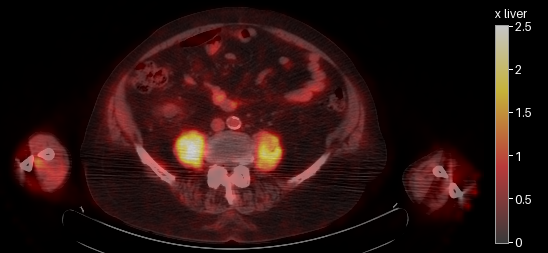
[18F]FDG PET/CT, transverse slice; fused image.
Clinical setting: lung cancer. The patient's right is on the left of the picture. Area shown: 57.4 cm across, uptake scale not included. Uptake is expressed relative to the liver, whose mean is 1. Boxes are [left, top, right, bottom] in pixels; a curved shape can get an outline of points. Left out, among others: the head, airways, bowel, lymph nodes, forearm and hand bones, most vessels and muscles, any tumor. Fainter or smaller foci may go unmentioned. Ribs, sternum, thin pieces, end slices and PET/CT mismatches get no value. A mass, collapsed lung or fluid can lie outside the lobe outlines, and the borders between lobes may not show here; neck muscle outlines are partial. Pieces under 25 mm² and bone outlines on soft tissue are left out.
Level of the iliac crests.
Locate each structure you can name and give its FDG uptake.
On this slice:
Right kidney: [159, 104, 178, 117]
Aorta: [228, 117, 238, 127]
Inferior vena cava: [210, 118, 224, 130]
Left deep back muscles: [238, 185, 279, 213]; mean uptake 0.3 times the liver's
Right deep back muscles: [179, 183, 225, 213]; mean uptake 0.4 times the liver's
Right gluteus medius: [145, 171, 156, 180]
Left psoas: [255, 132, 279, 168]; mean uptake 1.5 times the liver's
Right psoas: [175, 132, 204, 167]; no mean, as the focus overlaps it
Left ilium: outline 326,154 325,161 312,175 297,183 290,181
Right ilium: outline 137,145 173,177 172,182 169,183 162,179 142,161 136,148
Vertebrae (parts of two levels): [235, 160, 249, 186] and [208, 167, 225, 187] and [215, 171, 243, 202]
A focus of increased uptake lies in the right psoas, at [180, 138, 200, 161]; peak over 2.5 x liver, where the scale ends.